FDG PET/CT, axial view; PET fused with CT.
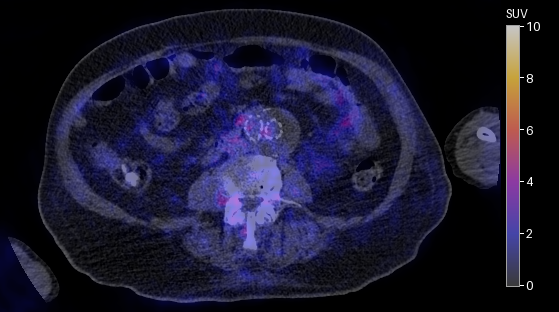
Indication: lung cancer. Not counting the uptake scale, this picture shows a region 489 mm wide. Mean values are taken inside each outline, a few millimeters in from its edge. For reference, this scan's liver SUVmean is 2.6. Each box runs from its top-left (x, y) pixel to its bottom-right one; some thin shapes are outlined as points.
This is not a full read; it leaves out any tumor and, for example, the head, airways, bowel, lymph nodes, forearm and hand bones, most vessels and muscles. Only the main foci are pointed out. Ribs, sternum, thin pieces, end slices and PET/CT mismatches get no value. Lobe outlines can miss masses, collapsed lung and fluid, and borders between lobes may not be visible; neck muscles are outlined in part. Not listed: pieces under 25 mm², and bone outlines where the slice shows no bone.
The slice passes through the abdomen.
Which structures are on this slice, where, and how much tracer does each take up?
Structures:
- Aorta: (244, 110) to (299, 154); mean SUV 1.3, below the liver
- IVC: (227, 138) to (248, 156); mean SUV 2.1, below the liver
- Left paraspinal muscles: (258, 217) to (323, 266); mean SUV 1.2
- Right paraspinal muscles: (186, 223) to (243, 268); mean SUV 0.9
- Left psoas muscle: (281, 164) to (309, 202); mean SUV 1.5
- Right psoas muscle: (190, 170) to (217, 209); mean SUV 1.2
- Vertebrae (parts of two levels): (224, 157) to (299, 222) and (230, 210) to (243, 223) and (257, 210) to (269, 222) and (244, 212) to (256, 248); mean SUV 1.8